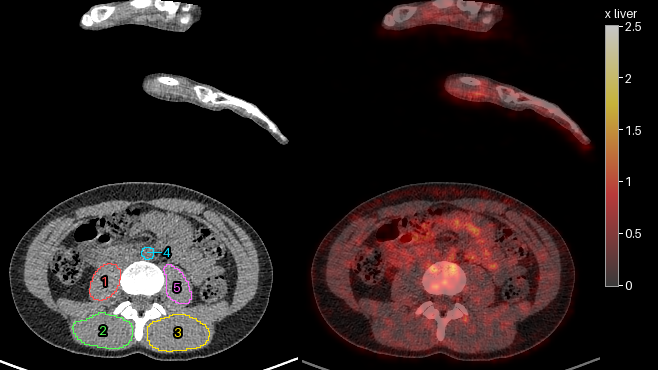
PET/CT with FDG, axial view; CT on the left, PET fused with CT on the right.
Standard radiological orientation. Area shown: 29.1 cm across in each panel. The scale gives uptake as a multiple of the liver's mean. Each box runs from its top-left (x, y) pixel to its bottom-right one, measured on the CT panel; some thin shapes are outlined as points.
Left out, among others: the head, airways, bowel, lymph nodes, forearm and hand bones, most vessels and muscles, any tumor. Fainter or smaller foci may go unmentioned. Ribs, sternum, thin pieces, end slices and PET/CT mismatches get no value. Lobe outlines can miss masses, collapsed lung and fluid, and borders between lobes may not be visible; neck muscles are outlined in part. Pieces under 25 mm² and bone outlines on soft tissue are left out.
The slice passes through the abdomen.
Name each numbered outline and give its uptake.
1: right psoas muscle, about 0.3 x liver
2: right paraspinal muscles, about 0.3 x liver
3: left paraspinal muscles, about 0.3 x liver
4: aorta
5: left psoas muscle, about 0.4 x liver
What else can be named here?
Vertebrae (parts of two levels): (121, 261) to (163, 294) and (113, 301) to (129, 313) and (153, 303) to (165, 313) and outline (129, 306) (136, 311) (138, 318) (143, 318) (152, 308) (160, 314) (150, 317) (143, 323) (140, 339) (135, 337) (137, 328) (135, 320) (123, 314) (124, 309); about 0.9 x liver